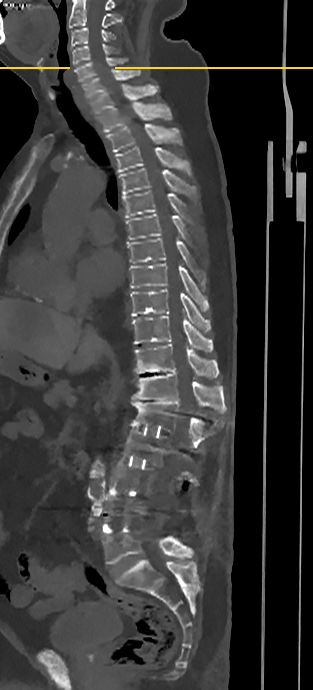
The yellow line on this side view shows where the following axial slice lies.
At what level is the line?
The line crosses the C5 vertebral body.
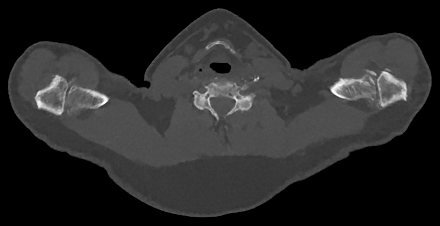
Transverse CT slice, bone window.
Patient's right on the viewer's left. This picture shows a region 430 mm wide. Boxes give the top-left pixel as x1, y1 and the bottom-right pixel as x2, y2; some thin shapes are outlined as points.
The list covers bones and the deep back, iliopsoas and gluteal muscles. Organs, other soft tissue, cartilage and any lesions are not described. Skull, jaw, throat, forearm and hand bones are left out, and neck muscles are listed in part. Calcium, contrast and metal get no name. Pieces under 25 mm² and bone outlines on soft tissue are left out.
C5: x1=191 y1=80 x2=256 y2=113. Left clavicle: x1=326 y1=71 x2=376 y2=102. Right clavicle at x1=66 y1=82 x2=113 y2=111. Left humerus: x1=386 y1=68 x2=396 y2=73. Right humerus: x1=45 y1=75 x2=53 y2=84. Left scapula at x1=374 y1=71 x2=409 y2=111. Right scapula at x1=34 y1=75 x2=68 y2=124.